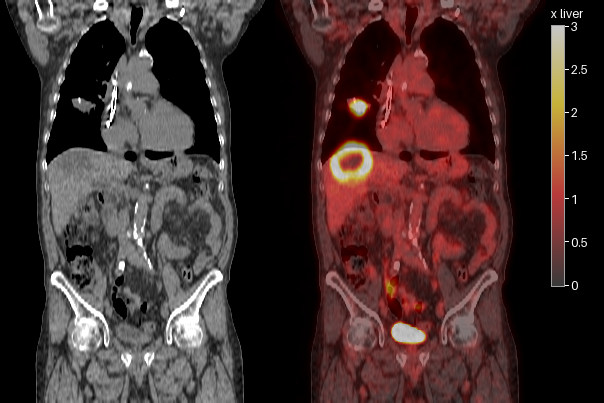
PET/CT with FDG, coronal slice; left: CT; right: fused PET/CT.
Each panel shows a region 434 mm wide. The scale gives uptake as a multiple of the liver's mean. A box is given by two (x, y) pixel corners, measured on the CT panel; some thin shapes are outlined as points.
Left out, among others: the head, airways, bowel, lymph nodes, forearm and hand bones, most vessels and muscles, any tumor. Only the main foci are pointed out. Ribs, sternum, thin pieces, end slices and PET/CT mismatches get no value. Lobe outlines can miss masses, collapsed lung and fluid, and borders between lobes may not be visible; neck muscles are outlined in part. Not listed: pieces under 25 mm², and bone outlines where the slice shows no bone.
The plane lies in the middle of the trunk.
Structures:
- Urinary bladder: (116, 325)-(150, 343); peak above 3 times the liver's mean, the top of the scale
- Liver: outline (52, 159) (50, 166) (52, 174) (62, 187) (89, 187) (90, 184) (93, 187) (88, 196) (84, 196) (83, 199) (79, 200) (76, 208) (73, 209) (71, 218) (64, 225) (61, 233) (56, 233) (53, 227) (52, 194) (48, 177) (49, 162) and (97, 153)-(132, 183); here 1.0 times the whole liver's mean
- Left lower lobe: (186, 147)-(219, 161) and (146, 153)-(170, 158)
- Right lower lobe: (46, 109)-(105, 161) and (127, 153)-(133, 158); mean uptake 0.2 times the liver's
- Right middle lobe: (81, 97)-(103, 127) and outline (73, 94) (82, 94) (82, 96) (76, 96) (75, 99) (72, 100) (71, 108) (74, 115) (69, 108) (57, 108) (60, 97) (72, 97)
- Left upper lobe: (146, 19)-(219, 149); mean uptake 0.2 times the liver's
- Right upper lobe: (60, 22)-(124, 96); mean uptake 0.2 times the liver's
- Pancreas: (157, 172)-(171, 183)
- Stomach: (154, 153)-(192, 177); mean uptake 0.9 times the liver's
- Left thyroid lobe: (140, 9)-(148, 27)
- Right thyroid lobe: (123, 6)-(129, 24)
- Myocardium: outline (160, 100) (163, 103) (172, 103) (173, 106) (181, 109) (191, 119) (194, 136) (193, 143) (187, 149) (179, 149) (178, 152) (175, 152) (174, 149) (148, 149) (147, 146) (143, 146) (141, 143) (141, 131) (149, 144) (161, 144) (162, 147) (182, 147) (183, 144) (188, 143) (189, 128) (183, 118) (174, 115) (174, 112) (170, 111) (169, 108) (156, 108) (155, 111) (152, 111) (153, 103) (159, 103)
- Right atrium: (102, 109)-(136, 146); mean uptake 0.9 times the liver's
- Left ventricle: (141, 109)-(188, 146); mean uptake 0.8 times the liver's
- Aorta: (133, 194)-(146, 243) and (126, 56)-(150, 80) and (122, 94)-(143, 115); mean uptake 0.8 times the liver's
- Left iliac artery: (140, 247)-(151, 271) and (163, 303)-(167, 305)
- Right iliac artery: (115, 262)-(124, 274) and (105, 300)-(108, 305)
- Left common iliac vein: (128, 250)-(142, 268)
- Left iliac vein: (161, 306)-(167, 318)
- Right common iliac vein: (117, 250)-(126, 261)
- Right iliac vein: (105, 306)-(111, 315)
- Inferior vena cava: (117, 209)-(130, 246) and (106, 144)-(126, 161)
- Portal and splenic vein: (106, 178)-(123, 190)
- Pulmonary artery: (132, 75)-(156, 93); mean uptake 0.8 times the liver's
- Left gluteus medius: (212, 287)-(223, 324); mean uptake 0.3 times the liver's
- Right gluteus medius: (49, 297)-(59, 333); mean uptake 0.3 times the liver's
- Left gluteus minimus: (202, 291)-(214, 330); mean uptake 0.3 times the liver's
- Right gluteus minimus: (57, 287)-(70, 327); mean uptake 0.3 times the liver's
- Left iliopsoas: (163, 262)-(200, 308) and (194, 341)-(208, 368); mean uptake 0.3 times the liver's
- Right iliopsoas: (73, 278)-(105, 311) and (73, 356)-(83, 368); mean uptake 0.4 times the liver's
- Left ilium and acetabulum: outline (213, 269) (217, 269) (221, 275) (221, 280) (212, 283) (204, 294) (197, 309) (198, 321) (196, 324) (187, 321) (178, 330) (172, 330) (171, 343) (166, 343) (166, 328) (171, 312) (174, 312) (179, 306) (183, 306) (196, 293) (198, 287) (204, 283) (205, 278); mean uptake 0.3 times the liver's
- Left pubic bone: (144, 353)-(153, 365)
- Right ilium and acetabulum: outline (53, 272) (61, 272) (77, 296) (84, 300) (88, 306) (91, 306) (92, 309) (100, 312) (107, 325) (109, 337) (107, 346) (103, 343) (102, 333) (97, 333) (93, 327) (79, 327) (78, 324) (75, 324) (75, 312) (67, 294) (61, 290) (60, 286) (52, 283) (51, 275); mean uptake 0.4 times the liver's
- Right pubic bone: (122, 353)-(131, 368)
- Left clavicle: (166, 0)-(178, 8)
- Right clavicle: (94, 0)-(107, 8)
- Left femur: (175, 322)-(202, 346); mean uptake 0.2 times the liver's
- Right femur: (72, 325)-(100, 352); mean uptake 0.3 times the liver's
- Right humerus: (35, 0)-(56, 30); mean uptake 0.2 times the liver's
- Right ribs: (97, 16)-(104, 21) and (82, 28)-(86, 33) and (64, 62)-(69, 68) and (59, 78)-(63, 83) and (54, 94)-(58, 102) and (51, 112)-(55, 121) and (45, 134)-(49, 143) and (42, 159)-(46, 168) and (45, 184)-(47, 190)
- Left ribs: (170, 16)-(175, 21) and (184, 28)-(189, 33) and (201, 59)-(206, 68) and (206, 78)-(210, 86) and (211, 97)-(215, 105) and (215, 116)-(219, 124) and (219, 137)-(222, 146) and (220, 159)-(223, 168) and (219, 184)-(222, 190)
A focus of increased uptake lies in the right lung field, in or next to the right middle lobe, at (74, 100)-(92, 118); peak above 3 times the liver's mean, the top of the scale. An area of increased uptake lies in the chest, right of the midline, next to the right lower lobe, covering (55, 141)-(96, 180); peak above 3 times the liver's mean, the top of the scale.